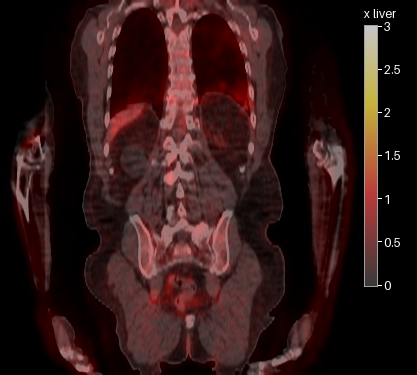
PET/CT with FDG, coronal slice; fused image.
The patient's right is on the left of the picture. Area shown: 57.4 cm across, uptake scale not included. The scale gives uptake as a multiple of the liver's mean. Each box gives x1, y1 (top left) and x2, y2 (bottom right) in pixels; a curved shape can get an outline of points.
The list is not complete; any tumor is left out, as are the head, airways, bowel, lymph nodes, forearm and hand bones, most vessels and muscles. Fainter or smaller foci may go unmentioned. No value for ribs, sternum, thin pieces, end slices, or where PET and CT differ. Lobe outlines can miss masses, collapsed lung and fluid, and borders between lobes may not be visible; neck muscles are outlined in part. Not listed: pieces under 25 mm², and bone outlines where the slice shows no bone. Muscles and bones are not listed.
The plane lies in the back part of the trunk.
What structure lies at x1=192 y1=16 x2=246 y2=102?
Lower lobe of the left lung, about 0.4 x liver.
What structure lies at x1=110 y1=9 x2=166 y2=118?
Lower lobe of the right lung, about 0.3 x liver.
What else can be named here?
Liver: x1=108 y1=106 x2=141 y2=136; mean uptake on this slice 0.9 times the whole liver's mean